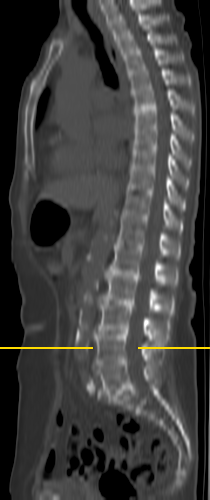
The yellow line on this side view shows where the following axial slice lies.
The line runs through the body of L4.
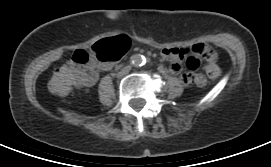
CT, axial slice, soft-tissue window.
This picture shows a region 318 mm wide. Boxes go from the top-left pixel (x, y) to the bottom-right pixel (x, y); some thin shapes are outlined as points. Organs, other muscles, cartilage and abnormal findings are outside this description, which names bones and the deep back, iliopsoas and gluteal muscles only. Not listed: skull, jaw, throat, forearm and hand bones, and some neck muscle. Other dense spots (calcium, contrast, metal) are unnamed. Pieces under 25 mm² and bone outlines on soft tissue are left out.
The part of L3 is at (143, 110) to (152, 116). L4 at outline (131, 74) (146, 75) (151, 80) (154, 97) (174, 103) (164, 103) (157, 113) (148, 108) (140, 117) (141, 130) (134, 114) (111, 111) (120, 101) (119, 86) (122, 79). Left iliac bone at (201, 78) to (226, 102). Left paraspinal muscles: (146, 111) to (191, 138). Right paraspinal muscles at (88, 117) to (136, 140). The left psoas muscle is at (164, 72) to (181, 97). Right psoas muscle at (99, 77) to (115, 105).